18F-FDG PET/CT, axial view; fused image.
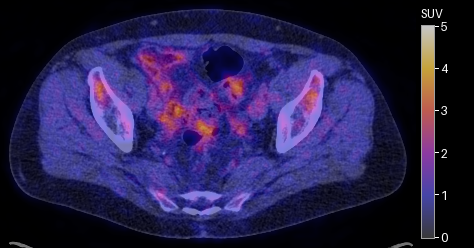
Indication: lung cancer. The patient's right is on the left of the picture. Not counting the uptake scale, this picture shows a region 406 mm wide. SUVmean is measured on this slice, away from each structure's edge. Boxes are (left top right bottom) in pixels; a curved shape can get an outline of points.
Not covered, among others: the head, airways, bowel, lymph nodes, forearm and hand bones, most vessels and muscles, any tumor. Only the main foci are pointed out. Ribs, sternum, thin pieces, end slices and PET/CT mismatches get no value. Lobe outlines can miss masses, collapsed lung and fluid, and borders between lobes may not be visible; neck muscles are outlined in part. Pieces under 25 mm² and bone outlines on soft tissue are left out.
Pelvic level.
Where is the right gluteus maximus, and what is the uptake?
Outline 45,143 96,166 126,175 155,201 158,209 145,211 112,189 54,174 43,163; SUVmean 0.8.
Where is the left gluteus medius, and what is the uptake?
Outline 354,86 361,87 369,98 369,135 364,148 352,154 291,165 299,153 323,141 345,119 350,111 348,89; SUVmean 1.0.
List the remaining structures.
Right external iliac vein: (147 96 161 119); SUVmean 1.5
Sacrum: (180 192 249 214) and (151 190 178 211); SUVmean 1.1
Left gluteus maximus: outline 353,153 360,153 363,160 361,171 355,176 299,189 259,211 245,209 251,200 263,195 287,173; SUVmean 0.7
Right gluteus medius: (40 78 89 151) and (107 158 113 163); SUVmean 1.1
Right gluteus minimus: outline 70,72 78,73 81,78 87,111 107,136 109,145 83,128 68,108 65,76; SUVmean 1.2
Left external iliac vein: (248 95 267 120); SUVmean 1.8
Left iliopsoas: (267 55 333 106); SUVmean 1.1
Left gluteus minimus: outline 336,81 343,81 349,87 340,114 320,139 312,145 302,146 322,119 328,93; SUVmean 1.1
Right external iliac artery: (148 84 155 95)
Left ilium: (276 70 323 152); SUVmean 1.6
Right ilium: (88 67 133 151); SUVmean 1.5
Left external iliac artery: (259 83 266 95)
Right iliopsoas: (82 53 144 109); SUVmean 0.9